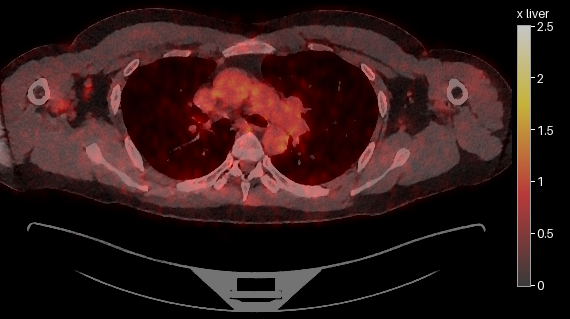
18F-FDG PET/CT, transverse slice; PET fused with CT.
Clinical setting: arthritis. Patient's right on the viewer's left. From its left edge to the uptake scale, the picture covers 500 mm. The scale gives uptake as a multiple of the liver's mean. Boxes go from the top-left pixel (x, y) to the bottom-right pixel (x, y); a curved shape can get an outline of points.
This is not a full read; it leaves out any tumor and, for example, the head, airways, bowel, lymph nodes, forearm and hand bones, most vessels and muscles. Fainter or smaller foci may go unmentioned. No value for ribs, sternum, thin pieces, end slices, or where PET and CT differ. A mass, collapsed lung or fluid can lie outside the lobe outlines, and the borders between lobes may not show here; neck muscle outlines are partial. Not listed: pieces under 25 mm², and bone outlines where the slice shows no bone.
Thoracic level.
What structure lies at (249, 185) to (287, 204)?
Left deep back muscles, mean uptake 0.4 times the liver's.
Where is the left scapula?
Outline (401, 148) (409, 150) (409, 157) (401, 166) (393, 167) (374, 184) (359, 190) (357, 194) (351, 194) (351, 191) (356, 188) (383, 175) (393, 164) (394, 158).
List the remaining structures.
Vertebrae (parts of two levels): (233, 133) to (263, 154) and outline (236, 158) (241, 159) (237, 167) (243, 177) (232, 175) (223, 186) (215, 189) (213, 187) (215, 182) (229, 171) and outline (256, 161) (260, 161) (261, 169) (277, 184) (278, 189) (275, 192) (265, 186) (257, 177) (249, 178) (250, 172) (256, 166) and (241, 184) to (248, 200)
Left lower lobe: (272, 135) to (358, 184); mean uptake 0.3 times the liver's
Right upper lobe: (121, 56) to (220, 174); mean uptake 0.2 times the liver's
Sternum: (225, 40) to (271, 55)
Right deep back muscles: (208, 182) to (240, 201); mean uptake 0.5 times the liver's
Right humerus: (27, 78) to (49, 104); mean uptake 0.2 times the liver's
Pulmonary artery: (249, 85) to (305, 133); mean uptake 0.9 times the liver's
Left upper lobe: (262, 50) to (378, 155); mean uptake 0.2 times the liver's
Right lower lobe: outline (226, 132) (234, 132) (234, 140) (225, 160) (211, 172) (183, 180) (167, 175) (203, 155) (221, 133); mean uptake 0.3 times the liver's
Left ribs: (309, 43) to (331, 50) and (361, 63) to (374, 79) and (378, 91) to (387, 115) and (358, 142) to (374, 170) and outline (265, 157) (292, 182) (309, 187) (316, 185) (328, 192) (325, 195) (308, 196) (281, 187) (264, 167)
Aorta: (215, 69) to (249, 103) and (262, 127) to (287, 154); mean uptake 0.9 times the liver's
Right ribs: (164, 51) to (190, 56) and (124, 59) to (139, 75) and (111, 85) to (120, 113) and (124, 137) to (142, 170) and outline (229, 154) (232, 158) (230, 166) (210, 186) (178, 189) (177, 184) (198, 179) (214, 171)
Left humerus: (447, 78) to (467, 104); mean uptake 0.2 times the liver's
Right scapula: outline (89, 144) (97, 145) (103, 158) (112, 167) (117, 168) (136, 184) (146, 185) (146, 190) (130, 186) (105, 164) (93, 161) (86, 152)